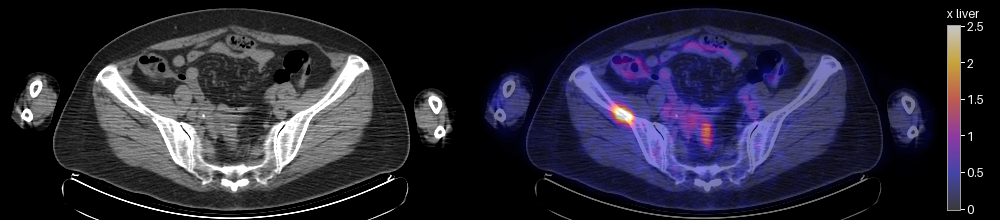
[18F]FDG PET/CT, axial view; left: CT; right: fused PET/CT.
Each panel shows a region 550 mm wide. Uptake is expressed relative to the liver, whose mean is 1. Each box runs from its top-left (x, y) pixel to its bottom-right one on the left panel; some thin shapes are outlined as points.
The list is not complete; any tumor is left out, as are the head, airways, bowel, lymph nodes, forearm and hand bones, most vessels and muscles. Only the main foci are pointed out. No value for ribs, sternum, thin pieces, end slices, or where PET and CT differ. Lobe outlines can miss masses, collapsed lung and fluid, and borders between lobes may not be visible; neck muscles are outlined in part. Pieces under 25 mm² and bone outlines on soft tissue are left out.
Pelvis.
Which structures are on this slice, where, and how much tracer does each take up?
Structures:
- Right iliac artery: (191, 104) to (197, 109)
- Left iliac vein: (274, 107) to (286, 118)
- Right iliac vein: (187, 110) to (196, 118)
- Left gluteus maximus: outline (350, 132) (357, 133) (358, 137) (348, 151) (293, 179) (276, 182) (303, 155); about 0.2 x liver
- Right gluteus maximus: outline (112, 136) (125, 139) (186, 171) (197, 181) (198, 187) (188, 187) (124, 160) (109, 146) (108, 140); about 0.3 x liver
- Left gluteus medius: outline (365, 80) (371, 88) (370, 107) (366, 118) (303, 148) (307, 134) (321, 116) (347, 100); about 0.2 x liver
- Right gluteus medius: outline (97, 97) (106, 98) (129, 118) (156, 134) (164, 143) (166, 151) (164, 153) (154, 150) (128, 136) (105, 129) (97, 118); about 0.3 x liver
- Left gluteus minimus: outline (350, 88) (350, 93) (342, 101) (322, 115) (317, 116) (319, 112)
- Right gluteus minimus: outline (111, 97) (124, 102) (147, 119) (150, 124) (143, 123) (128, 114) (115, 104)
- Left iliopsoas muscle: outline (339, 71) (340, 75) (332, 88) (302, 111) (295, 113) (283, 108) (275, 97) (276, 88) (286, 83) (300, 97) (323, 85); about 0.3 x liver
- Right iliopsoas muscle: (131, 86) to (191, 118); about 0.4 x liver
- Left iliac bone: outline (352, 55) (361, 58) (367, 68) (357, 74) (337, 98) (309, 120) (294, 156) (279, 168) (276, 140) (284, 126) (282, 123) (324, 98) (342, 75); about 0.4 x liver
- Right iliac bone: outline (110, 65) (115, 66) (119, 77) (142, 104) (182, 124) (181, 128) (190, 141) (189, 167) (183, 167) (174, 161) (158, 126) (149, 116) (126, 104) (96, 80) (99, 73); about 0.5 x liver away from the focus
- Sacrum: outline (279, 124) (281, 126) (275, 139) (278, 170) (265, 183) (259, 182) (255, 173) (248, 170) (243, 174) (247, 183) (238, 185) (233, 190) (222, 184) (224, 174) (220, 170) (213, 170) (211, 180) (206, 183) (191, 171) (191, 138) (184, 125) (193, 129) (200, 147) (199, 154) (205, 163) (217, 167) (251, 167) (260, 165) (265, 160) (265, 143) (271, 129); about 0.5 x liver
There is a focus of increased uptake at the edge of the right iliac bone (peak above the display maximum of 2.5 x liver), at (142, 108) to (159, 120).